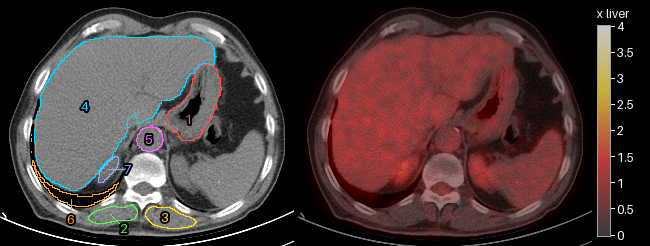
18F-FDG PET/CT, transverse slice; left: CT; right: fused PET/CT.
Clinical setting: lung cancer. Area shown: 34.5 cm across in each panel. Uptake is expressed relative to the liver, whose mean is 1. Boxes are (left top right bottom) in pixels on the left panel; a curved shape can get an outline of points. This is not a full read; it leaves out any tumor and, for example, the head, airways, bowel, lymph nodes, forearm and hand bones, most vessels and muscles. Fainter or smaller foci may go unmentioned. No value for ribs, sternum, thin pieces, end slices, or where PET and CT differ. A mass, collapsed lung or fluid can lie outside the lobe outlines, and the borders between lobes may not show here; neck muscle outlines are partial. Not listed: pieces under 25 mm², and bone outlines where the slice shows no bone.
Level of the lung bases and upper abdomen.
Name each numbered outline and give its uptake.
1: stomach with its contents, about 0.8 x liver
2: right paraspinal muscles, about 0.3 x liver
3: left paraspinal muscles, about 0.3 x liver
4: liver, here 1.0 times the whole liver's mean
5: aorta, about 0.8 x liver
6: lower lobe of the right lung
7: right kidney
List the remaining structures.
Left kidney: (171 156 190 188)
Spleen: (189 130 263 206); about 0.8 x liver
IVC: (127 116 136 126)
Vertebrae (parts of two levels): (142 154 159 161) and (125 164 165 187) and (121 190 162 208)
Right ribs: (35 70 48 92) and (24 119 31 140) and (27 166 40 190) and (101 195 116 205) and (57 202 77 214)
Left ribs: (255 74 265 93) and (267 115 273 133) and (261 157 271 178) and (173 200 190 212) and (211 201 242 217)